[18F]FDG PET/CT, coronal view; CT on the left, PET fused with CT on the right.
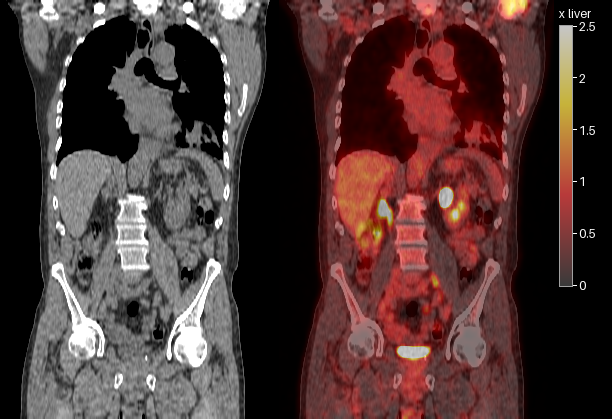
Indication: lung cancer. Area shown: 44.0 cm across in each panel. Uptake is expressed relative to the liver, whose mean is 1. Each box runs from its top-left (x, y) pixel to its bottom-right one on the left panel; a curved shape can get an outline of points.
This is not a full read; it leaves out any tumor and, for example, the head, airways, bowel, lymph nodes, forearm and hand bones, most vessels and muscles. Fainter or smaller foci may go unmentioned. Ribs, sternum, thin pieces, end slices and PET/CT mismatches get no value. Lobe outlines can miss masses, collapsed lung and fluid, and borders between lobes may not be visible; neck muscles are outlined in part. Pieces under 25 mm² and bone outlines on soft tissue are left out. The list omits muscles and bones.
The plane lies in the middle of the trunk.
| Structure | Location | Uptake |
|---|---|---|
| urinary bladder | (118, 344) to (147, 355) | peak above 2.5 times the liver's mean, the top of the scale |
| left kidney | (163, 188) to (189, 227) | mean uptake 1.4 times the liver's |
| liver | (56, 150) to (114, 237) | mean uptake on this slice 1.1 times the whole liver's mean |
| right lower lobe | (56, 97) to (137, 165) | mean uptake 0.3 times the liver's |
| right middle lobe | (63, 81) to (121, 108) | mean uptake 0.3 times the liver's |
| left upper lobe | (165, 25) to (224, 127) | mean uptake 0.2 times the liver's |
| right upper lobe | (67, 16) to (134, 83) | mean uptake 0.3 times the liver's |
| pancreas | (185, 181) to (199, 196) | - |
| spleen | outline (179, 150) (198, 150) (199, 153) (204, 153) (205, 156) (212, 159) (214, 165) (218, 166) (218, 171) (221, 172) (222, 183) (224, 184) (221, 199) (213, 199) (212, 184) (198, 159) (190, 158) (189, 155) (178, 155) | mean uptake 0.6 times the liver's |
| stomach | (159, 159) to (183, 174) | mean uptake 0.8 times the liver's |
| left atrium | (129, 91) to (167, 130) | mean uptake 0.8 times the liver's |
| right atrium | (126, 116) to (138, 130) | - |
| aorta | (128, 141) to (159, 187) and (153, 44) to (175, 62) | mean uptake 0.8 times the liver's |
| left common iliac artery | (136, 278) to (150, 284) | - |
| left iliac artery | (165, 303) to (170, 312) | - |
| right iliac artery | (107, 281) to (112, 293) and (101, 303) to (104, 305) | - |
| left common iliac vein | (120, 272) to (139, 284) | - |
| left external iliac vein | (160, 310) to (168, 321) | - |
| right common iliac vein | (111, 266) to (120, 280) | - |
| right iliac vein | (98, 306) to (105, 321) | - |
| inferior vena cava | (108, 166) to (123, 187) | - |
| pulmonary artery | (120, 75) to (140, 87) and (160, 69) to (177, 80) | mean uptake 0.8 times the liver's |
Increased uptake in or close to the left kidney lies at (160, 188) to (173, 205), (173, 209) to (178, 218) and (181, 203) to (183, 205); brightest of these: peak above 2.5 times the liver's mean, the top of the scale.
Focal uptake in the left humerus, at (232, 3) to (233, 8): peak uptake 2.1 times the liver's mean. There is a focus of increased uptake in the left arm or shoulder (peak uptake 1.9 times the liver's mean), at (244, 0) to (247, 5).
There is increased uptake at (99, 200) to (112, 221) and (96, 231) to (100, 237) (highest among them: peak above 2.5 times the liver's mean, the top of the scale).